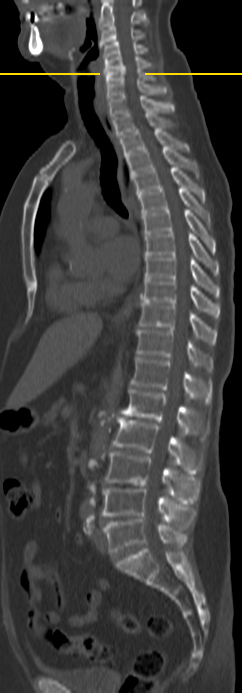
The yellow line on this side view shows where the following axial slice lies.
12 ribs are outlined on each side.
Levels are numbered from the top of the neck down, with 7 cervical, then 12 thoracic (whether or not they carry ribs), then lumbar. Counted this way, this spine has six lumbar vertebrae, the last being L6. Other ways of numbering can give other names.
Level: C6.
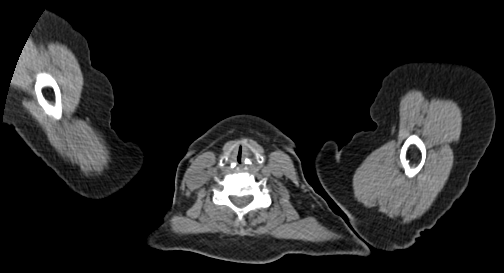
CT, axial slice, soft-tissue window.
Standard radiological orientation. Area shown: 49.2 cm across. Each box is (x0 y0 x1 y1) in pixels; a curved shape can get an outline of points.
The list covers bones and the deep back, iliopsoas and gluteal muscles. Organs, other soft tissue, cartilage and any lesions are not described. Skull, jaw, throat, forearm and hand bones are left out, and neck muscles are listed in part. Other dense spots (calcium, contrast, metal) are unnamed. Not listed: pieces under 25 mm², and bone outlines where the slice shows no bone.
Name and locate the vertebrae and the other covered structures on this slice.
The C6 vertebra is at (214 173 270 218). Left humerus: (400 135 425 177). Right humerus at (35 72 61 118). Left paraspinal muscles (part): (249 212 273 229).